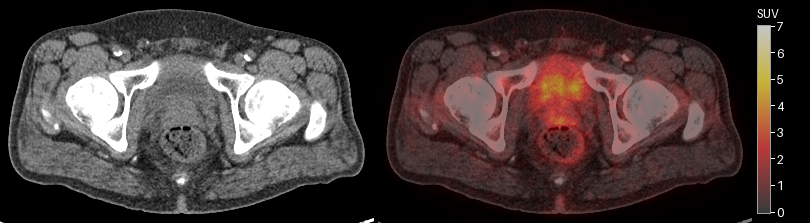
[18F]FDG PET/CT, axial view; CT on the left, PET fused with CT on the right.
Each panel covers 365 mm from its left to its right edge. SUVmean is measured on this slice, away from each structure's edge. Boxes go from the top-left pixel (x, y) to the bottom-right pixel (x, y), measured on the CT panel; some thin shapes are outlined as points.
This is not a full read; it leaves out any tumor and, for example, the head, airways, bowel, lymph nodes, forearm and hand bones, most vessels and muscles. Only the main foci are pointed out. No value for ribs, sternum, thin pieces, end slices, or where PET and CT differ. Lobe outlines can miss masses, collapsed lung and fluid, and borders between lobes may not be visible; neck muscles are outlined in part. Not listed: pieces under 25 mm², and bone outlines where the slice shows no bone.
Pelvis.
| Structure | Location | Uptake |
|---|---|---|
| urinary bladder | (149, 59) to (213, 109) | peak SUV 4.6 in this picture |
| left external iliac or femoral artery | (245, 49) to (255, 61) | - |
| right external iliac or femoral artery | (111, 45) to (121, 54) | - |
| left external iliac or femoral vein | (235, 54) to (246, 65) | - |
| right external iliac or femoral vein | (121, 49) to (130, 61) | - |
| left gluteus maximus | (207, 135) to (349, 196) | SUVmean 0.4 |
| right gluteus maximus | (22, 129) to (152, 194) | SUVmean 0.5 |
| right gluteus medius | (33, 82) to (47, 125) | - |
| right gluteus minimus | (47, 105) to (53, 117) | - |
| left iliopsoas | (258, 51) to (292, 77) | SUVmean 0.7 |
| right iliopsoas | (78, 45) to (109, 68) | SUVmean 0.7 |
| left acetabulum, superior pubic ramus and ischium | outline (205, 63) (219, 71) (254, 77) (252, 84) (238, 97) (238, 113) (245, 120) (249, 117) (267, 126) (271, 134) (244, 153) (235, 151) (236, 129) (230, 98) (205, 79) (199, 70) | SUVmean 1.0 |
| right acetabulum, superior pubic ramus and ischium | outline (153, 62) (160, 63) (161, 73) (152, 84) (130, 97) (124, 132) (126, 148) (115, 150) (91, 131) (91, 125) (117, 117) (124, 107) (124, 94) (111, 82) (110, 74) (143, 69) | SUVmean 1.1 |
| coccyx or lowest sacrum | (178, 175) to (186, 184) | - |
| left femur | (245, 79) to (326, 139) | SUVmean 0.5 |
| right femur | (64, 76) to (117, 126) and (42, 102) to (51, 123) | SUVmean 0.5 |
Increased uptake in or close to the urinary bladder lies at (165, 83) to (168, 90), (176, 79) to (184, 92) and (192, 84) to (200, 91); highest among them: peak SUV 4.6 in this picture.